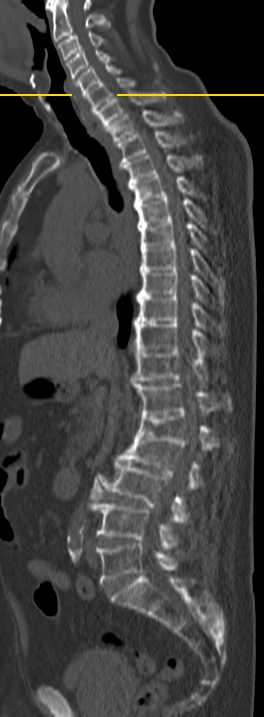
The yellow line on this side view shows where the following axial slice lies.
The slice is at C6.
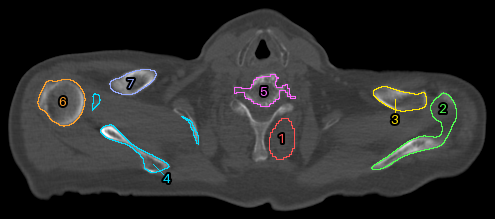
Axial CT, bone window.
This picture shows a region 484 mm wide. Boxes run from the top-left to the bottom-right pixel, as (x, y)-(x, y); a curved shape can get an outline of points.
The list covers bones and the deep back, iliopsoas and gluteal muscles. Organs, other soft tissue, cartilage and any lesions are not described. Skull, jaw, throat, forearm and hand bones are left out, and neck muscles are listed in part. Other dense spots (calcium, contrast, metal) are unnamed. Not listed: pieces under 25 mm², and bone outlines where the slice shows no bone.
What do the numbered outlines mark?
1: left deep back muscles (part)
2: left scapula
3: left clavicle
4: right scapula
5: C6 vertebra
6: right humerus
7: right clavicle
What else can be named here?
Part of C7: outline (234, 99) (241, 102) (257, 122) (269, 122) (280, 107) (292, 105) (292, 109) (274, 116) (264, 133) (266, 159) (254, 159) (256, 133) (246, 115) (231, 109) (230, 102)
Right deep back muscles (part): (221, 118)-(249, 157)